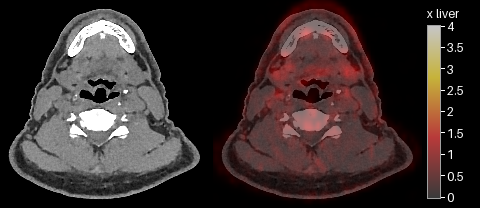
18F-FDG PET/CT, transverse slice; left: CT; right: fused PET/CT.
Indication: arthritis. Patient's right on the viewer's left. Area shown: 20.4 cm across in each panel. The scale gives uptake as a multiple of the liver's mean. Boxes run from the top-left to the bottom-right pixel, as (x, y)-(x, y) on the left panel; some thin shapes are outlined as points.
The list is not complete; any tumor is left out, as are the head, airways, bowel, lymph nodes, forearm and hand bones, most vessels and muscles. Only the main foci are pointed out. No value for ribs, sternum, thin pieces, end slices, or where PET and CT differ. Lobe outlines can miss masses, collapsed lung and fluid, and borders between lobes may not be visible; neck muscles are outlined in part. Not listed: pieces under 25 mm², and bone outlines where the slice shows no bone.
Level of the middle cervical spine.
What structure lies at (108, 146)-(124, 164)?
Left deep back muscles (part).
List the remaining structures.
Cervical vertebrae (parts of two levels): (81, 110)-(113, 122) and (69, 116)-(90, 139) and (104, 116)-(116, 129) and (94, 127)-(128, 149)